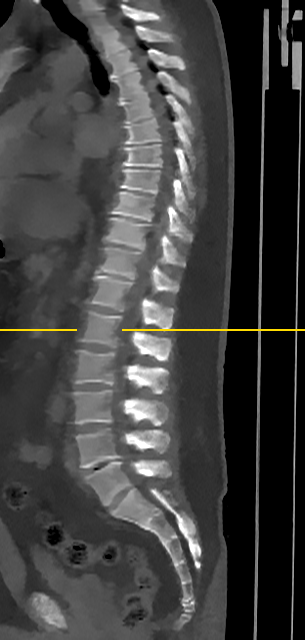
Sagittal CT along the spine; the yellow line, broken over the vertebra, marks the level of the next picture.
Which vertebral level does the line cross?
The slice is at L1.
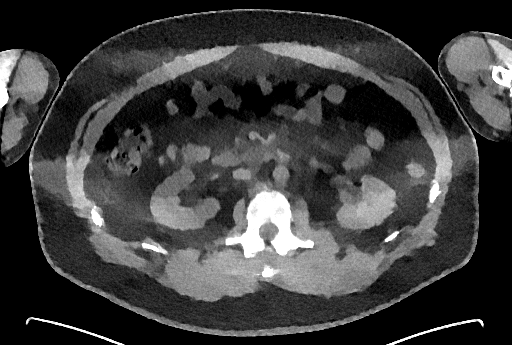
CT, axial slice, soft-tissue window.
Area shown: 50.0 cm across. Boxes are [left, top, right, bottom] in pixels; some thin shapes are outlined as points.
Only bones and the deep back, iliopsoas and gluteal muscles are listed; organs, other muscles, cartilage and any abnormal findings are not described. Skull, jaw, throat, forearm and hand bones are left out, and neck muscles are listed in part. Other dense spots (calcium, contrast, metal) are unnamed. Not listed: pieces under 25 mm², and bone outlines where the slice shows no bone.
Part of T12: [262, 269, 271, 276] and [255, 245, 263, 250] and [276, 246, 283, 253]. L1 vertebra at outline 261,193 278,193 284,197 291,214 289,230 302,242 311,242 311,247 299,245 287,248 284,253 278,242 272,242 279,235 279,228 271,221 258,226 257,233 263,242 256,242 248,256 238,242 226,244 227,239 244,235 249,225 250,203. Left 10th rib at [429, 181, 439, 200]. Left 11th rib: [386, 231, 397, 240]. Right 10th rib at [91, 204, 102, 225]. The right 11th rib is at [141, 243, 161, 251]. The left deep back muscles are at [277, 246, 371, 293]. Right deep back muscles: [171, 249, 260, 297]. Left psoas: [294, 200, 307, 228]. Right psoas: [234, 201, 242, 226].